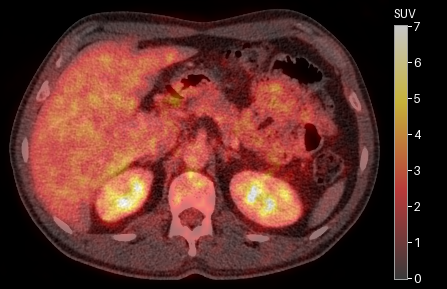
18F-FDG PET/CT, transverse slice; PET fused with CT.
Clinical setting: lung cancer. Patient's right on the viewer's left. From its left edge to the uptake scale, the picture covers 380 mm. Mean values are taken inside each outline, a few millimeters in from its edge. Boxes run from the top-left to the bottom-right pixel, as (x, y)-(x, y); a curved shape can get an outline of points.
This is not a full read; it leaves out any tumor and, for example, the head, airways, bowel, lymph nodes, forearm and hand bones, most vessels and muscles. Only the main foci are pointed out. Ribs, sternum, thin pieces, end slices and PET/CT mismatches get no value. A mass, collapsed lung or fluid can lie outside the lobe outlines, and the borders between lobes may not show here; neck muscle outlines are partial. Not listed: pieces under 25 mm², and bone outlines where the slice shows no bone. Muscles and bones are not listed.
The slice passes through the abdomen.
Left adrenal gland at (219, 147)-(239, 161). Right adrenal gland: (140, 156)-(159, 163). Left kidney, (230, 170)-(301, 226), SUVmean 4.1. The right kidney is at (96, 168)-(152, 220), SUVmean 4.4. Liver (30, 39)-(196, 231): SUVmean 2.9. Pancreas, (188, 93)-(244, 138), SUVmean 2.3. Spleen: (310, 181)-(344, 226). Stomach, (167, 68)-(221, 98), SUVmean 2.0. Aorta (182, 144)-(207, 167): SUVmean 2.8. Inferior vena cava, (145, 133)-(176, 155), SUVmean 2.5. Portal and splenic vein, (117, 112)-(175, 131) and (223, 135)-(238, 147), SUVmean 2.5.
Increased uptake in or close to the left kidney lies at (246, 181)-(276, 214) and (280, 189)-(288, 199); highest among them: peak above SUV 7, the top of the scale. Increased uptake in or close to the right kidney lies at (110, 178)-(143, 210); peak above SUV 7, the top of the scale.